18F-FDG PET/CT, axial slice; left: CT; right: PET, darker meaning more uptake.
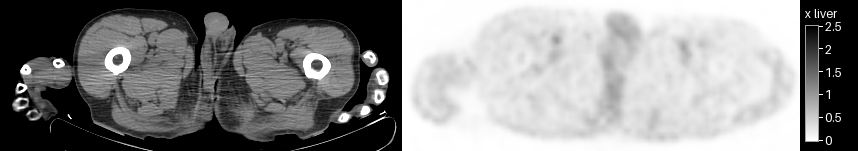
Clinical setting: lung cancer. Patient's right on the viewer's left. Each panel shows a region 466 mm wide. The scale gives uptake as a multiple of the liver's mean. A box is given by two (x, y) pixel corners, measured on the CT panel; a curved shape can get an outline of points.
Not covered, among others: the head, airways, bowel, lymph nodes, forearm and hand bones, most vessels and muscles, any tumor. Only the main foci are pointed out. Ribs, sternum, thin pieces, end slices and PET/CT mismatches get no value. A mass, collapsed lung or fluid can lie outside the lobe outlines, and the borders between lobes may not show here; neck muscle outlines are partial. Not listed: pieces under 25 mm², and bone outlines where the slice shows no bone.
Level of the upper thighs, below the pelvic bones.
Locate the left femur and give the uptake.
At (303, 53)-(330, 79); mean uptake 0.2 times the liver's.
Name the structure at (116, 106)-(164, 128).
Right gluteus maximus.
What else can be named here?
Right femur: (105, 47)-(130, 74); mean uptake 0.2 times the liver's
Left gluteus maximus: (263, 92)-(316, 128); mean uptake 0.3 times the liver's